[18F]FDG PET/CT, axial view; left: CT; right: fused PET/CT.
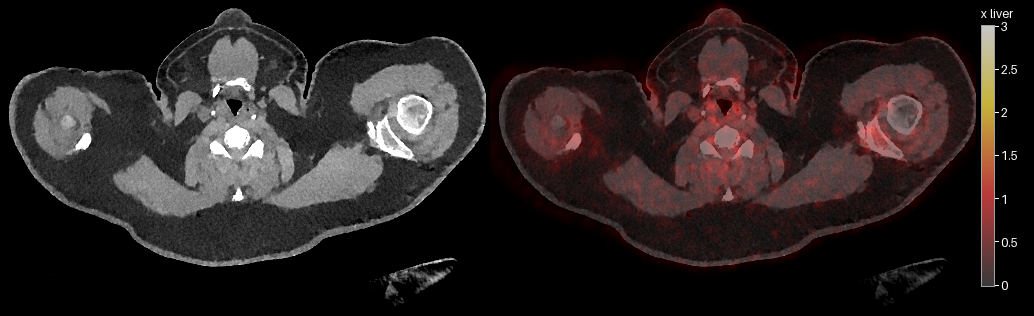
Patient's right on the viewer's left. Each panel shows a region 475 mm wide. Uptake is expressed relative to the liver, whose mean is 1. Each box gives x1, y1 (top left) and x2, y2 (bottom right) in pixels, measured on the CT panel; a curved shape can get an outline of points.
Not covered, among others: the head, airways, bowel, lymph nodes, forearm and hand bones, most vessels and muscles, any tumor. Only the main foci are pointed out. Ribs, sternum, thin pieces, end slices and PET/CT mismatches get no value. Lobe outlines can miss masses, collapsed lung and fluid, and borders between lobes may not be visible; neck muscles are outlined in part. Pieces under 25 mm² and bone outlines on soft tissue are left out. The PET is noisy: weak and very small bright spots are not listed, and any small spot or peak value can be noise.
Middle of the neck.
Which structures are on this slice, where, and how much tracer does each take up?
On this slice:
- Left clavicle: x1=367 y1=121 x2=377 y2=142
- Left humerus: x1=395 y1=94 x2=432 y2=136; mean uptake 0.2 times the liver's
- Left scapula: x1=376 y1=118 x2=410 y2=159; mean uptake 0.7 times the liver's
- Right scapula: x1=75 y1=128 x2=94 y2=151
- Cervical vertebrae (parts of two levels): x1=226 y1=126 x2=246 y2=137 and x1=244 y1=137 x2=251 y2=145 and x1=223 y1=138 x2=229 y2=147 and outline 258,140 263,146 261,157 250,154 238,165 229,157 215,154 210,150 210,145 215,141 230,157 240,160 247,154 250,146